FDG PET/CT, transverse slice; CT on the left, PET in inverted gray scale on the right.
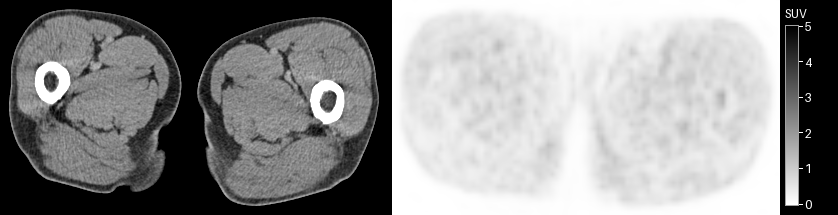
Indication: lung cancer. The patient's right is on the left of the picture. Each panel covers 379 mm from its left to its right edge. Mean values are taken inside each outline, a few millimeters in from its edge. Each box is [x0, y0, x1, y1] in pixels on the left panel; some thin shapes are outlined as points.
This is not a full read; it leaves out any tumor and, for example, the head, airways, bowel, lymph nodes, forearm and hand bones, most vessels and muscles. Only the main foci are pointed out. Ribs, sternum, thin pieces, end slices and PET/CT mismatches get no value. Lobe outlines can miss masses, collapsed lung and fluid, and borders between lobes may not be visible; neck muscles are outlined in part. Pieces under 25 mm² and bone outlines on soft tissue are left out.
Level of the upper thighs, below the pelvic bones.
Anatomy and uptake:
- Left gluteus maximus: [241, 136, 334, 188]; mean SUV 0.5
- Right gluteus maximus: [42, 126, 126, 175]; mean SUV 0.5
- Left femur: [310, 80, 344, 124]; mean SUV 0.8
- Right femur: [35, 61, 69, 103]; mean SUV 0.5